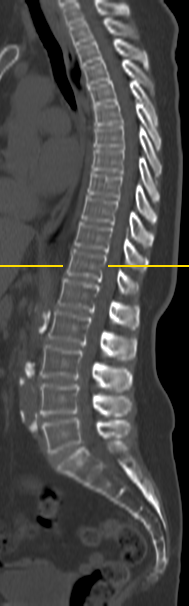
Sagittal CT along the spine; the yellow line, broken over the vertebra, marks the level of the next picture.
Level: T12.
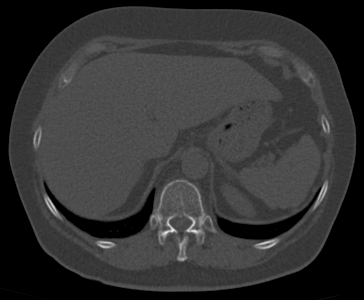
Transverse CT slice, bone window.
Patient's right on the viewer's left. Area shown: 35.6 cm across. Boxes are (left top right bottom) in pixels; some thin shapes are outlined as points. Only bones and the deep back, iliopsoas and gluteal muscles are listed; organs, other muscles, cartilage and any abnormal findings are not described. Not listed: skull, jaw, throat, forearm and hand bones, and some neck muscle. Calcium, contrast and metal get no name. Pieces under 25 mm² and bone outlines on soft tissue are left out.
| Structure | Location |
|---|---|
| part of T11 | (178 237 187 261) |
| T12 vertebra | (158 179 204 244) |
| left 8th rib | (304 74 314 84) |
| left 9th rib | (321 114 329 131) |
| left 10th rib | (313 180 327 208) |
| left 11th rib | (255 239 278 248) |
| left 12th rib | (203 215 216 232) |
| right 8th rib | (59 75 69 85) |
| right 9th rib | (33 125 41 147) |
| right 10th rib | (44 194 61 219) |
| right 11th rib | (96 240 114 247) |
| right 12th rib | (150 214 157 228) |
| left deep back muscles | (188 237 252 267) |
| right deep back muscles | (111 237 175 267) |